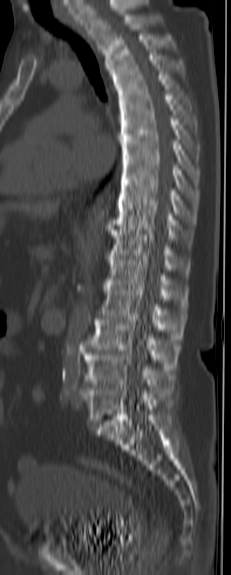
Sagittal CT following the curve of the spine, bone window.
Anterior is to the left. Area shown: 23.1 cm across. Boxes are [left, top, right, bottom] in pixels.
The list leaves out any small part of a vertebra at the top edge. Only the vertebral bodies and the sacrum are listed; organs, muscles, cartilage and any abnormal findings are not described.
Vertebral bodies, top to bottom:
C7: [69, 0, 86, 16] (cut by the top edge)
T1: [83, 13, 99, 30]
T2: [93, 25, 114, 46]
T3: [106, 40, 127, 61]
T4: [111, 60, 137, 81]
T5: [118, 75, 147, 99]
T6: [121, 95, 154, 119]
T7: [121, 120, 155, 139]
T8: [122, 140, 158, 159]
T9: [123, 160, 158, 181]
T10: [118, 183, 156, 204]
T11: [118, 205, 154, 229]
T12: [114, 230, 151, 254]
L1: [110, 260, 146, 289]
L2: [103, 295, 139, 319]
L3: [94, 320, 133, 349]
L4: [87, 355, 129, 380]
L5: [84, 388, 124, 419]
Sacrum and coccyx: [97, 415, 194, 554]